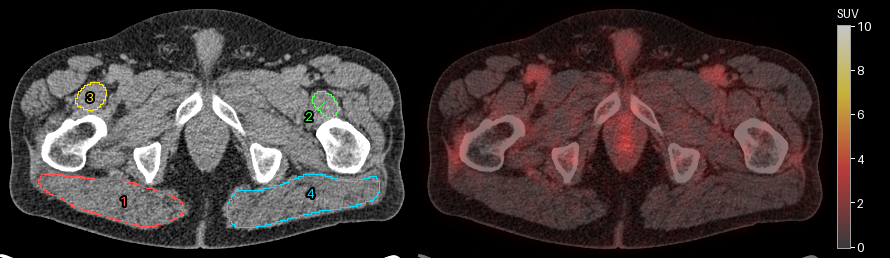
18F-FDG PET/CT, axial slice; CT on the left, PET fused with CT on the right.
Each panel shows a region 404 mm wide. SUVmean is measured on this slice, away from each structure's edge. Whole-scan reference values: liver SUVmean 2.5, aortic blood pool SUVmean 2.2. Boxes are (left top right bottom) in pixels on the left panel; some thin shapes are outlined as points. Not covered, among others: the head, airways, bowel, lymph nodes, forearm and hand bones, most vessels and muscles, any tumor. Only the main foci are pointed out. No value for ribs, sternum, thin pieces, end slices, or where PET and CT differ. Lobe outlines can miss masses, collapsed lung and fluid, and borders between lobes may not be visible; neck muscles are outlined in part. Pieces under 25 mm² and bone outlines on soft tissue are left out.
The slice passes through the pelvis.
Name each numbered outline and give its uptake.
1: right gluteus maximus, SUVmean 0.6
2: left iliopsoas, SUVmean 0.9
3: right iliopsoas, SUVmean 0.9
4: left gluteus maximus, SUVmean 0.6
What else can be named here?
Left ischium: (249 142 280 183); SUVmean 1.0
Left pubic bone: (212 94 245 137); SUVmean 1.6
Right ischium: (134 142 160 183); SUVmean 1.5
Right pubic bone: (175 91 202 126); SUVmean 1.4
Left femur: (316 118 369 172); SUVmean 0.8
Right femur: (41 115 106 171); SUVmean 0.7